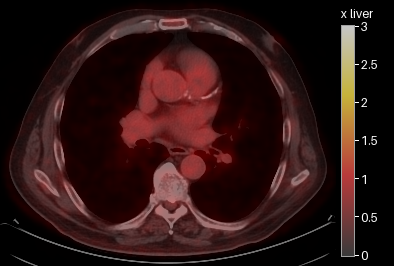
18F-FDG PET/CT, axial slice; PET fused with CT.
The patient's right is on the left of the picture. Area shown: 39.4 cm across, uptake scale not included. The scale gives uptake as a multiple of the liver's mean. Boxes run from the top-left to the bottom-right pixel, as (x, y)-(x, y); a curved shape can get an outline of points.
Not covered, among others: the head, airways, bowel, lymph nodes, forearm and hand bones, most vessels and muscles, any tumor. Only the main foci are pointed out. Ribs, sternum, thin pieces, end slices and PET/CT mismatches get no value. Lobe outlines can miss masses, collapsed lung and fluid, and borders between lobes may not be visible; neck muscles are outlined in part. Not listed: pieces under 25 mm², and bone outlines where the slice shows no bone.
The slice passes through the chest.
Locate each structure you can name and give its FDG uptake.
Lower lobe of the left lung (191, 151)-(278, 220): about 0.2 x liver. Lower lobe of the right lung, (65, 139)-(168, 220), about 0.2 x liver. Middle lobe of the right lung, (60, 77)-(139, 159), about 0.2 x liver. The upper lobe of the left lung is at (190, 33)-(282, 158), about 0.2 x liver. Upper lobe of the right lung, (62, 33)-(171, 123), about 0.1 x liver. Left atrium: (175, 115)-(197, 132). Right atrium at (144, 64)-(155, 80). Aorta, (153, 70)-(185, 101) and (181, 155)-(205, 179), about 0.8 x liver. Pulmonary trunk (180, 51)-(214, 95): about 0.7 x liver. Pulmonary artery, (127, 119)-(159, 141) and (222, 154)-(230, 161), about 0.8 x liver. Left paraspinal muscles, (176, 219)-(207, 237), about 0.3 x liver. Right paraspinal muscles, (139, 218)-(166, 236), about 0.4 x liver. Left scapula at (291, 170)-(308, 185). Right scapula: (34, 170)-(58, 195). The sternum is at (158, 18)-(187, 29). The vertebrae (parts of two levels) are at (154, 170)-(186, 201) and (156, 206)-(166, 212) and (176, 206)-(185, 212) and (156, 210)-(186, 226), about 0.4 x liver. Right ribs: (88, 36)-(113, 56) and (54, 98)-(63, 120) and (54, 142)-(64, 170) and outline (65, 185) (70, 186) (74, 190) (83, 203) (87, 216) (73, 202) and outline (151, 195) (155, 205) (136, 226) (127, 228) (119, 226) (140, 215) (149, 206). The left ribs are at (235, 37)-(242, 42) and (269, 72)-(283, 96) and (283, 121)-(289, 144) and (270, 164)-(285, 196) and outline (189, 200) (191, 206) (208, 219) (224, 224) (241, 223) (238, 225) (244, 225) (238, 229) (209, 227) (203, 224) (191, 211) (186, 203).